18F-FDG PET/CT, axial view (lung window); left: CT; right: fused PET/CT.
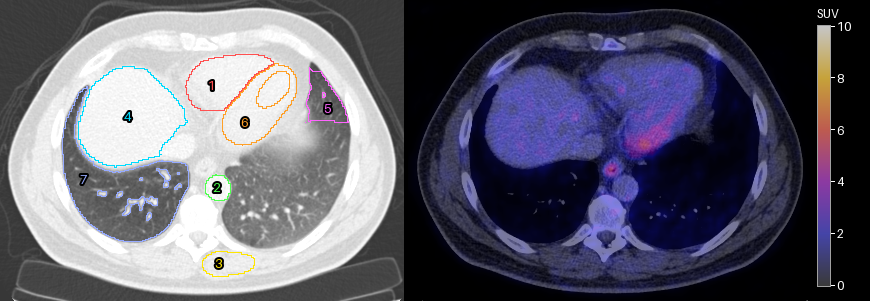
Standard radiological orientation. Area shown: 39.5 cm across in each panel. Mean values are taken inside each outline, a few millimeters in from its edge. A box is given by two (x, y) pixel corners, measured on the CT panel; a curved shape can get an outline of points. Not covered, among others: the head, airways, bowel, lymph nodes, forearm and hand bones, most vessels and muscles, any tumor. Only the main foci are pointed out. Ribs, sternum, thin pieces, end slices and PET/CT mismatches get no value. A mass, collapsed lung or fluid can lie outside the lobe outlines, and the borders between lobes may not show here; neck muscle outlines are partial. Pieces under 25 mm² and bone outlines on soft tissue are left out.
Lower chest and upper abdomen.
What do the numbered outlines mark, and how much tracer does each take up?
1: right ventricle, SUVmean 1.6
2: aorta, SUVmean 1.7
3: left deep back muscles, SUVmean 0.9
4: liver, SUVmean 1.9
5: left upper lobe, SUVmean 0.6
6: myocardium, SUVmean 2.7
7: right lower lobe, SUVmean 0.4
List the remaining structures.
Left lower lobe: (222, 121)-(350, 247); SUVmean 0.6
Left ventricle: (257, 72)-(288, 107); SUVmean 2.0
Inferior vena cava: (160, 134)-(196, 157); SUVmean 1.4
Right deep back muscles: (140, 248)-(190, 274); SUVmean 0.8
Sternum: (191, 38)-(217, 49)
Vertebrae (parts of two levels): (182, 195)-(216, 222) and (179, 232)-(191, 244) and (205, 234)-(216, 244) and (175, 240)-(216, 261)
Right ribs: (80, 51)-(111, 76) and (52, 112)-(62, 147) and (54, 172)-(68, 210) and (155, 224)-(181, 245) and outline (89, 231) (108, 238) (127, 251) (118, 253) (117, 251) (108, 250) (98, 244)
Left ribs: (289, 43)-(310, 56) and (345, 95)-(358, 134) and (343, 161)-(358, 199) and outline (328, 222) (327, 228) (321, 236) (317, 237) (307, 247) (288, 256) (283, 254) (291, 251) (297, 243) (304, 240) (319, 226) and (215, 226)-(244, 250)
Focal uptake in the lower chest or upper abdomen, near the midline, at (199, 165)-(206, 172): peak SUV 5.0 in this picture.